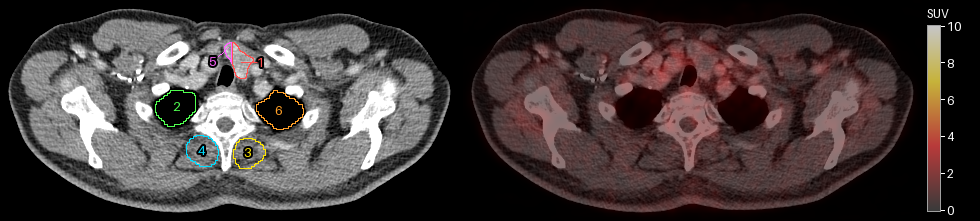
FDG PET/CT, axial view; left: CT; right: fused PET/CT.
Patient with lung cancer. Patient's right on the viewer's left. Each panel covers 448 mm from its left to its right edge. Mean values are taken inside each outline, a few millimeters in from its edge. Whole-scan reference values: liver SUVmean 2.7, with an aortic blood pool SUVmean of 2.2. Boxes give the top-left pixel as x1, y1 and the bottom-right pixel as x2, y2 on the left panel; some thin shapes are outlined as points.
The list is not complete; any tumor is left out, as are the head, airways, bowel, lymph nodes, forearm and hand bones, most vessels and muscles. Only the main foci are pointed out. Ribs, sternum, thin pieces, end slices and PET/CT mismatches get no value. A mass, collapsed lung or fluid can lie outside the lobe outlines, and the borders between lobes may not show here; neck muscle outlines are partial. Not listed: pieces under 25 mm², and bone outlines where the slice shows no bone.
The slice passes through the thoracic inlet.
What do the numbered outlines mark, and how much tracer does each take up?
1: left lobe of the thyroid, mean SUV 1.0, well below the liver
2: upper lobe of the right lung, mean SUV 0.5, well below the liver
3: left paraspinal muscles, mean SUV 0.7
4: right paraspinal muscles, mean SUV 0.7
5: right lobe of the thyroid
6: upper lobe of the left lung, mean SUV 0.7, well below the liver
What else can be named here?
Left clavicle: x1=264 y1=44 x2=293 y2=64; mean SUV 0.7
Right clavicle: x1=157 y1=41 x2=189 y2=64; mean SUV 0.8
Left humerus: x1=380 y1=82 x2=394 y2=96
Left scapula: x1=347 y1=91 x2=394 y2=169; mean SUV 0.8
Right scapula: outline 79,86 85,89 113,128 97,130 91,138 101,167 94,167 89,162 79,118 62,107 63,95; mean SUV 0.8
Vertebrae (parts of two levels): x1=207 y1=92 x2=242 y2=107 and outline 221,110 240,110 243,120 255,127 254,131 235,139 225,171 221,166 221,149 215,139 205,132 195,131 195,125 205,122 210,112; mean SUV 1.3
Right ribs: x1=152 y1=84 x2=168 y2=95 and x1=136 y1=102 x2=152 y2=120 and x1=194 y1=105 x2=206 y2=119
Left ribs: x1=286 y1=87 x2=302 y2=97 and x1=243 y1=104 x2=254 y2=118 and x1=303 y1=110 x2=317 y2=128